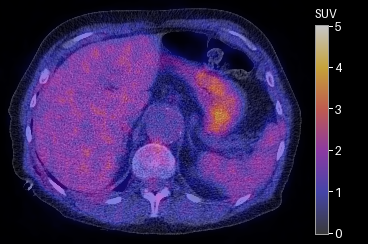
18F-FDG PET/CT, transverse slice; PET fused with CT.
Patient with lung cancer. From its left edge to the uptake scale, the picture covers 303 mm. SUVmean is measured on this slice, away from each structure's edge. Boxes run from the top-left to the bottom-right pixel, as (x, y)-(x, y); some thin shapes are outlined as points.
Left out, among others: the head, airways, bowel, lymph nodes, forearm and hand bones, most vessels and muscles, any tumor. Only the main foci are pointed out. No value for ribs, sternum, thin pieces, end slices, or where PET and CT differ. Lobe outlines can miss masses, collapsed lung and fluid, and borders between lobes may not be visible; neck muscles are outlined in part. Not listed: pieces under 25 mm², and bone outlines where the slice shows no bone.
The slice passes through the abdomen.
Structures:
Left adrenal gland: (188, 136)-(194, 147)
Right adrenal gland: (122, 125)-(131, 155)
Left kidney: (191, 166)-(201, 176)
Liver: (34, 34)-(161, 192); SUVmean about 1.9
Right lower lobe: (117, 179)-(127, 190)
Spleen: (198, 123)-(279, 196); SUVmean about 1.8, similar to the liver
Stomach: (186, 71)-(247, 136); SUVmean about 2.4, above the liver
Aorta: (146, 108)-(182, 142); SUVmean about 1.3, below the liver
Inferior vena cava: (120, 112)-(139, 125)
Portal and splenic vein: (198, 131)-(244, 148)
Left deep back muscles: (162, 196)-(222, 224); SUVmean about 1.0
Right deep back muscles: (88, 197)-(148, 221); SUVmean about 1.0
Vertebrae (parts of two levels): (132, 143)-(174, 172) and (143, 191)-(167, 216); SUVmean about 2.0
Right ribs: (40, 69)-(47, 82) and (31, 96)-(34, 105) and (26, 126)-(30, 141) and (49, 180)-(64, 193) and (105, 197)-(121, 204)
Left ribs: (266, 72)-(273, 85) and (275, 100)-(281, 113) and (277, 142)-(284, 159) and (235, 194)-(250, 204) and (187, 194)-(201, 201)